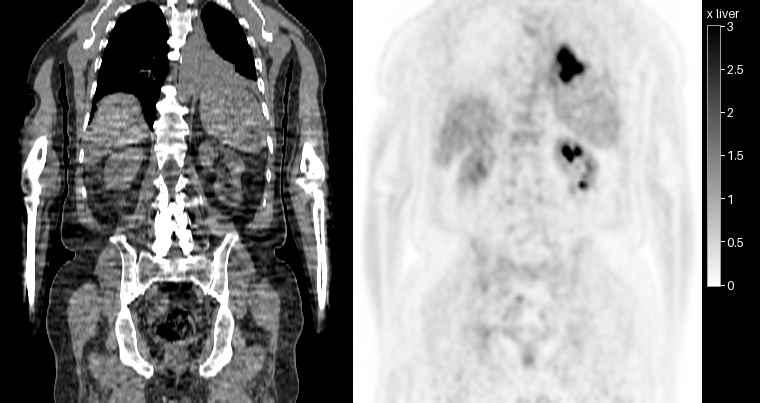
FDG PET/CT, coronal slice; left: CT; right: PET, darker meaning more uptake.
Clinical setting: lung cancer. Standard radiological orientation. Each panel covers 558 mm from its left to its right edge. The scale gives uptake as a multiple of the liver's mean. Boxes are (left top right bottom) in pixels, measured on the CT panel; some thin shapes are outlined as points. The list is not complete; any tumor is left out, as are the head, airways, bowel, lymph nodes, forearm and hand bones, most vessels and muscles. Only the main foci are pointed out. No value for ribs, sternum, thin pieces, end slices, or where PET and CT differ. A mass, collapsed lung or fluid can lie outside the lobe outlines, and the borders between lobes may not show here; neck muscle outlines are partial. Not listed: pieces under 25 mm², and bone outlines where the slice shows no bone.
The plane lies in the back part of the trunk.
[{"structure": "left kidney", "location": "(199 141 243 205)", "uptake": "mean uptake 1.2 times the liver's"}, {"structure": "right kidney", "location": "(103 147 142 190)", "uptake": "mean uptake 1.1 times the liver's"}, {"structure": "liver", "location": "(84 94 149 165)", "uptake": "mean uptake on this slice 1.0 times the whole liver's mean"}, {"structure": "right lower lobe", "location": "(97 19 168 111) and (153 81 157 83)", "uptake": "mean uptake 0.3 times the liver's"}, {"structure": "left upper lobe", "location": "outline 207,3 215,3 216,6 221,6 222,9 226,9 231,16 237,19 238,24 237,21 233,21 231,25 231,30 237,31 239,34 235,43 238,47 242,43 245,34 247,49 253,56 247,62 248,74 245,74 240,62 235,58 235,53 237,56 240,55 239,50 235,49 231,40 228,40 226,33 224,36 219,36 218,33 212,33 211,36 208,36 209,31 213,30 216,22 213,18 206,30 207,19 211,18 204,8 and (224 47 228 55)"}, {"structure": "right upper lobe", "location": "(103 3 163 55)", "uptake": "mean uptake 0.3 times the liver's"}, {"structure": "spleen", "location": "(199 84 265 152)", "uptake": "mean uptake 0.8 times the liver's"}, {"structure": "aorta", "location": "(179 31 200 102)", "uptake": "mean uptake 0.8 times the liver's"}, {"structure": "left gluteus maximus", "location": "(254 287 278 333)", "uptake": "mean uptake 0.3 times the liver's"}, {"structure": "right gluteus maximus", "location": "(69 284 97 346)", "uptake": "mean uptake 0.4 times the liver's"}, {"structure": "left gluteus medius", "location": "(229 244 261 308)", "uptake": "mean uptake 0.3 times the liver's"}, {"structure": "right gluteus medius", "location": "(95 244 119 299)", "uptake": "mean uptake 0.4 times the liver's"}, {"structure": "right psoas", "location": "(147 156 154 180) and (144 187 146 193)"}, {"structure": "left hip bone", "location": "(199 234 237 377)", "uptake": "mean uptake 0.5 times the liver's"}, {"structure": "right hip bone", "location": "outline 110,237 124,237 127,246 131,247 135,253 135,283 140,293 126,303 126,308 135,331 135,346 138,355 144,362 148,362 149,366 152,366 152,374 149,377 140,374 131,365 125,365 125,362 120,358 120,347 117,343 115,325 117,316 122,308 120,296 122,259 120,250 114,243 111,243", "uptake": "mean uptake 0.7 times the liver's"}, {"structure": "sacrum", "location": "(136 253 213 293)", "uptake": "mean uptake 0.7 times the liver's"}, {"structure": "left humerus", "location": "(297 144 324 190)", "uptake": "mean uptake 0.2 times the liver's"}, {"structure": "right humerus", "location": "(23 134 46 196)", "uptake": "mean uptake 0.1 times the liver's"}, {"structure": "left scapula", "location": "outline 248,0 251,0 257,9 260,9 261,15 264,19 263,30 266,34 271,34 271,40 264,40 264,37 262,36 262,19 258,15 258,12 255,11 251,3 248,2"}, {"structure": "right scapula", "location": "outline 104,0 113,0 113,2 110,2 109,5 107,6 107,8 105,8 104,11 101,12 101,15 100,15 99,18 97,19 96,24 94,24 92,28 92,30 94,31 94,40 93,43 91,44 91,46 88,47 88,49 84,49 85,41 89,41 90,40 90,37 92,36 92,25 93,22 94,22 95,19 97,18 98,12 100,11 100,9 102,9 103,6 106,5 106,3 104,2"}, {"structure": "vertebrae (parts of 12 levels)", "location": "(168 0 175 2) and (188 0 194 2) and (170 3 190 27) and (172 25 189 43) and (172 44 180 49) and (163 91 178 108) and (158 109 187 127) and (155 131 185 149) and (156 150 184 168) and (154 175 165 190) and (177 175 186 190) and (164 194 167 205) and outline 159,194 162,194 162,205 166,209 170,203 175,203 176,206 180,205 180,194 184,194 188,200 192,200 193,197 201,197 201,202 182,206 182,224 177,224 172,211 169,224 167,227 162,227 160,206 152,205 and (177 197 178 202) and (155 212 190 240) and (147 231 170 249) and (180 231 208 249)", "uptake": "mean uptake 0.8 times the liver's"}, {"structure": "right ribs", "location": "(115 6 129 15) and (162 6 169 15) and (106 22 113 30) and (99 41 106 49) and (95 59 100 71) and (91 81 95 96) and (84 112 88 130) and (79 150 82 161) and (81 187 85 196)"}, {"structure": "left ribs", "location": "(216 0 230 8) and (193 9 196 15) and (240 19 248 27) and (248 37 254 46) and (255 59 261 71) and (258 78 263 93) and (262 103 267 118) and (268 137 272 152) and (267 172 270 180)"}]
Increased uptake in or close to the left kidney lies at (208 144 228 161) and (227 181 233 186); brightest of these: peak above 3 times the liver's mean, the top of the scale.
Increased uptake in the chest, left of the midline, next to the aorta covers (199 44 233 83) (peak above 3 times the liver's mean, the top of the scale). Focal uptake in the chest, left of the midline, next to the aorta, at (199 78 203 83): peak uptake 1.5 times the liver's mean.